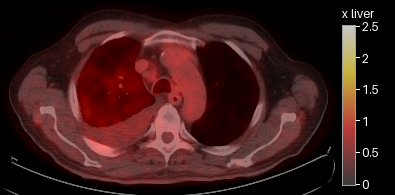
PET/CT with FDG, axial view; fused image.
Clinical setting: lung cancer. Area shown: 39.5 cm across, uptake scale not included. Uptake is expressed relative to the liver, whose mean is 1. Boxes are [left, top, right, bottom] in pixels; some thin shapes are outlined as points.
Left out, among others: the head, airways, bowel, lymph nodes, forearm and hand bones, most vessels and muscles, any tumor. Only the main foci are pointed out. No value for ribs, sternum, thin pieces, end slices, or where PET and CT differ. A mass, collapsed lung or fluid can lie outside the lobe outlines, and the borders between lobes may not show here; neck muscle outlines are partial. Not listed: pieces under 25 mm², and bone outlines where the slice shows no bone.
Thoracic level.
[{"structure": "left lower lobe", "location": "[192, 123, 242, 144]", "uptake": "mean uptake 0.2 times the liver's"}, {"structure": "left upper lobe", "location": "[198, 44, 257, 129]", "uptake": "mean uptake 0.2 times the liver's"}, {"structure": "right upper lobe", "location": "[79, 39, 141, 116] and [134, 86, 152, 109]", "uptake": "mean uptake 0.4 times the liver's"}, {"structure": "aorta", "location": "[165, 52, 205, 121]", "uptake": "mean uptake 0.7 times the liver's"}, {"structure": "left deep back muscles", "location": "[171, 150, 196, 166]", "uptake": "mean uptake 0.4 times the liver's"}, {"structure": "right deep back muscles", "location": "[136, 150, 163, 166]", "uptake": "mean uptake 0.4 times the liver's"}, {"structure": "left scapula", "location": "outline 284,113 293,113 295,117 293,120 283,123 278,136 256,151 249,164 229,164 232,159 244,158 269,142 279,131 281,116"}, {"structure": "right scapula", "location": "outline 43,106 53,107 57,130 90,159 97,161 99,166 84,163 83,155 57,133 54,118 49,113 40,111"}, {"structure": "sternum", "location": "[145, 30, 193, 46]"}, {"structure": "vertebrae (parts of two levels)", "location": "[159, 105, 178, 118] and outline 158,116 167,120 177,119 177,135 191,149 177,148 166,160 157,148 144,147 145,143 156,137 155,120"}, {"structure": "right ribs", "location": "[103, 32, 124, 43] and [71, 85, 78, 120] and [149, 126, 154, 136] and outline 84,138 99,145 116,149 119,153 114,156 101,154 91,148"}, {"structure": "left ribs", "location": "[227, 42, 251, 66] and [251, 104, 261, 125] and [180, 125, 198, 145] and [204, 146, 233, 154]"}]